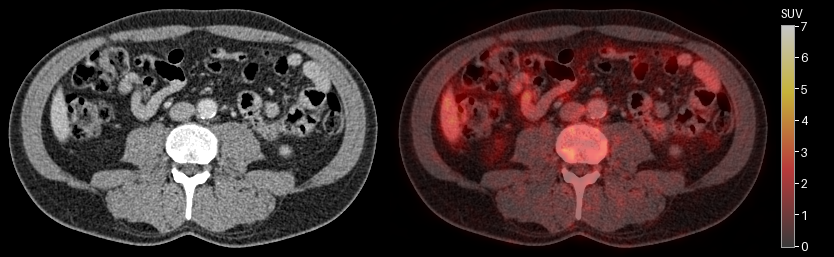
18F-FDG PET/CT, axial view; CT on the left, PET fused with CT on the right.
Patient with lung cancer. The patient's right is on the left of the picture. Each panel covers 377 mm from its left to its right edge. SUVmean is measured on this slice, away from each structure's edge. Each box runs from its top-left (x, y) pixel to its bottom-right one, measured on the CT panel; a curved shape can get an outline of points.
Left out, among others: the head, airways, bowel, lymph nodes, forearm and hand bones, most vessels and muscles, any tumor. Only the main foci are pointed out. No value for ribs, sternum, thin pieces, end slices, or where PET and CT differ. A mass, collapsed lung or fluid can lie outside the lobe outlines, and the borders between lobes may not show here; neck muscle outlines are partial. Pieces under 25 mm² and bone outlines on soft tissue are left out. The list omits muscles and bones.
Abdominal level.
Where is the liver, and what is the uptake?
At (51, 88) to (69, 141); mean SUV 2.6.
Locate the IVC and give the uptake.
At (170, 102) to (193, 121); mean SUV 1.7.
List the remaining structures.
Left kidney: (280, 146) to (290, 154)
Aorta: (197, 98) to (216, 117); mean SUV 1.7